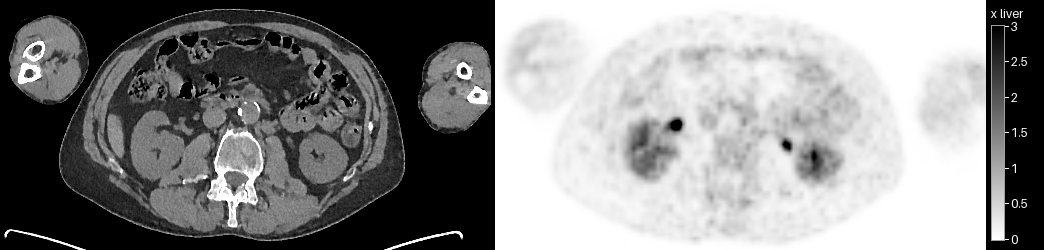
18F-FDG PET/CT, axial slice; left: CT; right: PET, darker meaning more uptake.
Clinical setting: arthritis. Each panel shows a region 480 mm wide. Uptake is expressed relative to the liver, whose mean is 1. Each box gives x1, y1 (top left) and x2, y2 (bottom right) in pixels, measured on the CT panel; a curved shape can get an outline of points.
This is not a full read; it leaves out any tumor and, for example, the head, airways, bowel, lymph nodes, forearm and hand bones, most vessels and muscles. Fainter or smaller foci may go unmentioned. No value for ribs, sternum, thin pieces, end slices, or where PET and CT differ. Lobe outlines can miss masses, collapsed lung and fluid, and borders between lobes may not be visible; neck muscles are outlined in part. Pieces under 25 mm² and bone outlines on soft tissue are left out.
Abdomen.
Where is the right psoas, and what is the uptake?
At x1=183 y1=135 x2=210 y2=173; mean uptake 0.2 times the liver's.
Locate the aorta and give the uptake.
At x1=238 y1=102 x2=259 y2=122; mean uptake 0.9 times the liver's.
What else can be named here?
Right kidney: x1=129 y1=111 x2=182 y2=177; mean uptake 1.5 times the liver's
Left deep back muscles: x1=240 y1=195 x2=315 y2=231; mean uptake 0.2 times the liver's
Liver: x1=108 y1=115 x2=122 y2=154
Right rib: x1=116 y1=166 x2=122 y2=173
Left ribs: x1=368 y1=121 x2=372 y2=132 and x1=344 y1=169 x2=355 y2=182
Vertebrae (parts of two levels): x1=181 y1=131 x2=262 y2=204 and x1=218 y1=186 x2=247 y2=227; mean uptake 0.8 times the liver's
Inferior vena cava: x1=203 y1=108 x2=225 y2=127; mean uptake 0.8 times the liver's
Left kidney: x1=300 y1=134 x2=346 y2=182; mean uptake 1.4 times the liver's
Right deep back muscles: x1=154 y1=187 x2=224 y2=228; mean uptake 0.2 times the liver's
Left psoas: x1=267 y1=138 x2=287 y2=183; mean uptake 0.3 times the liver's
On PET there is increased uptake at x1=287 y1=140 x2=295 y2=150 and x1=315 y1=149 x2=326 y2=171, in or next to the left kidney (highest among them: peak above 3 times the liver's mean, the top of the scale). Increased uptake in or close to the right kidney lies at x1=141 y1=129 x2=151 y2=145 and x1=173 y1=118 x2=186 y2=130; highest among them: peak above 3 times the liver's mean, the top of the scale.